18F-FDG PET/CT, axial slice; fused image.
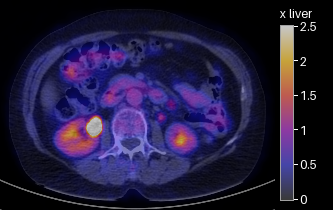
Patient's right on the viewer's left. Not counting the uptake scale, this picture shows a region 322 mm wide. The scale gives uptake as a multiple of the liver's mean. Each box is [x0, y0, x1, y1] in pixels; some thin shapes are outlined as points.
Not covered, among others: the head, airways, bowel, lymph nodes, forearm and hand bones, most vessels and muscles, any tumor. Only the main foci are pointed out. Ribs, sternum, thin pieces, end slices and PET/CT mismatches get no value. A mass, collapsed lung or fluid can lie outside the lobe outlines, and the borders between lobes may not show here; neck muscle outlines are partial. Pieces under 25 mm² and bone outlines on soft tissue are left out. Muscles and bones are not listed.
Abdominal level.
On this slice:
Left kidney: [165, 123, 196, 153]; mean uptake 1.2 times the liver's
Right kidney: [54, 119, 97, 155]; mean uptake 1.3 times the liver's
Liver: [41, 82, 56, 109]
Pancreas: [109, 74, 136, 90]; mean uptake 0.7 times the liver's
Aorta: [127, 88, 142, 104]; mean uptake 0.9 times the liver's
Inferior vena cava: [110, 97, 119, 105]
On PET there is increased uptake at [86, 117, 101, 136], in or next to the right kidney (peak over 2.5 x liver, where the scale ends).